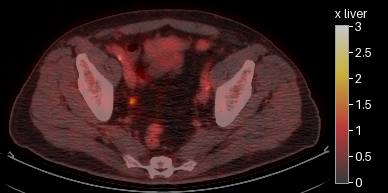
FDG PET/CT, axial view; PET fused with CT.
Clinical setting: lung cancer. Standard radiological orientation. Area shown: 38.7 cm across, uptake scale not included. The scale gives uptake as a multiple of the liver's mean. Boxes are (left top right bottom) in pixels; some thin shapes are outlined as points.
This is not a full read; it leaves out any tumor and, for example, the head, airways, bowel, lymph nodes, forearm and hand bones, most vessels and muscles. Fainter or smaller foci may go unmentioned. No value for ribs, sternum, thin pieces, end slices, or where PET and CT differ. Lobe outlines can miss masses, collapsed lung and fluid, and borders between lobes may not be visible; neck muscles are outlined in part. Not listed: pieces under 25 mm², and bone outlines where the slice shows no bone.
Pelvic level.
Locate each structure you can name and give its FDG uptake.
On this slice:
- Left iliac artery: (200 70 208 90)
- Right external iliac artery: (112 47 124 62)
- Left external iliac vein: (197 88 207 102)
- Right iliac vein: (124 62 134 87)
- Left gluteus maximus: outline 286,126 293,127 273,147 233,158 207,170 197,169 203,160 236,140; about 0.3 x liver
- Right gluteus maximus: outline 37,118 58,129 93,139 116,153 125,167 116,169 96,157 52,143 37,128; about 0.3 x liver
- Left gluteus medius: (234 67 298 136); about 0.3 x liver
- Right gluteus medius: (33 62 73 126); about 0.4 x liver
- Left gluteus minimus: (241 63 270 119); about 0.3 x liver
- Right gluteus minimus: (59 55 92 117); about 0.4 x liver
- Left iliopsoas muscle: (209 46 257 86); about 0.2 x liver
- Right iliopsoas muscle: (76 41 119 82); about 0.4 x liver
- Left iliac bone: (215 61 254 126); about 0.5 x liver
- Right iliac bone: (76 54 112 120); about 0.5 x liver
- Sacrum: (124 155 195 176); about 0.4 x liver